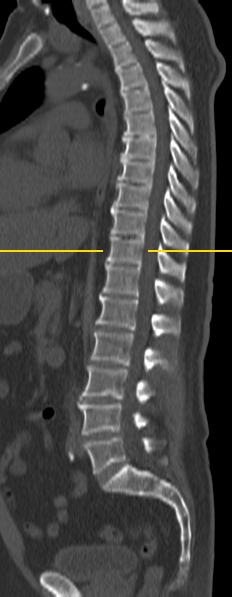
Sagittal CT along the spine; the yellow line, broken over the vertebra, marks the level of the next picture.
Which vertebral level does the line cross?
The slice is at T11.
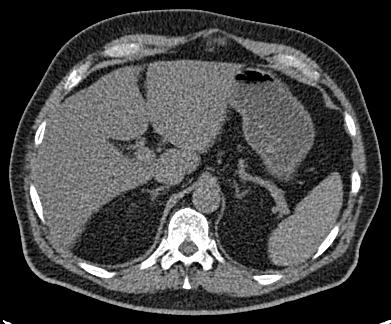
Axial CT, soft-tissue window.
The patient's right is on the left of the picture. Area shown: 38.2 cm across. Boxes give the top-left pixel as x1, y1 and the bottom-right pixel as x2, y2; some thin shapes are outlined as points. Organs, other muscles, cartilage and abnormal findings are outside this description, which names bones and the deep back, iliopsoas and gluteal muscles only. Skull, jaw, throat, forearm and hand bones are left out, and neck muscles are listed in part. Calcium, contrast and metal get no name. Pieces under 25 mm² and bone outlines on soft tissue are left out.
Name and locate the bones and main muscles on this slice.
Structures:
Part of T10: x1=183 y1=280 x2=189 y2=288
T11: x1=162 y1=208 x2=212 y2=268
Left rib 7: x1=345 y1=114 x2=355 y2=133
Left rib 8: x1=353 y1=172 x2=359 y2=191
Left rib 9: x1=316 y1=226 x2=338 y2=256
Left rib 10: x1=254 y1=275 x2=281 y2=284
Left rib 11: x1=209 y1=241 x2=222 y2=260
Right rib 7: x1=66 y1=71 x2=79 y2=85
Right rib 8: x1=36 y1=121 x2=45 y2=142
Right rib 9: x1=29 y1=184 x2=42 y2=217
Right rib 10: x1=79 y1=263 x2=113 y2=276
Right rib 11: x1=139 y1=240 x2=167 y2=268
Left paraspinal muscles: x1=191 y1=266 x2=252 y2=293
Right paraspinal muscles: x1=119 y1=266 x2=182 y2=290